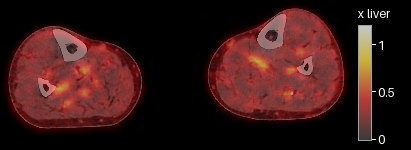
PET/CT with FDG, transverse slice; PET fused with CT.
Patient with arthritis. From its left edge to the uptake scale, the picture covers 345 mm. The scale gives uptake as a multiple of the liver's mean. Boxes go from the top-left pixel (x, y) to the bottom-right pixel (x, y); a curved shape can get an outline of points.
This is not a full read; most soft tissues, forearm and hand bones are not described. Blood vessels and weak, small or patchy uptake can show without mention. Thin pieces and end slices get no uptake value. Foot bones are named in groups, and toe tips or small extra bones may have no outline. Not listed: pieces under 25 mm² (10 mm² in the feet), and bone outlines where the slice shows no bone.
The slice passes through the lower legs.
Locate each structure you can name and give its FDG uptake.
Outlined structures:
Left fibula: (298, 55) to (313, 74)
Right fibula: (37, 77) to (55, 96)
Left tibia: (257, 12) to (287, 50); mean uptake 0.1 times the liver's
Right tibia: (53, 29) to (87, 60); mean uptake 0.1 times the liver's